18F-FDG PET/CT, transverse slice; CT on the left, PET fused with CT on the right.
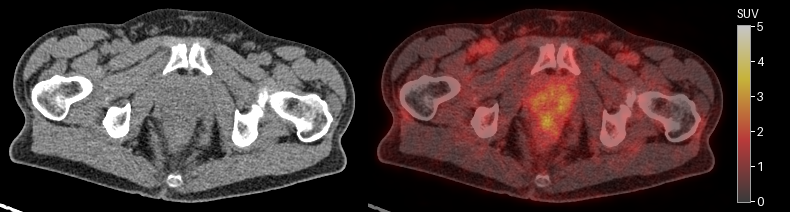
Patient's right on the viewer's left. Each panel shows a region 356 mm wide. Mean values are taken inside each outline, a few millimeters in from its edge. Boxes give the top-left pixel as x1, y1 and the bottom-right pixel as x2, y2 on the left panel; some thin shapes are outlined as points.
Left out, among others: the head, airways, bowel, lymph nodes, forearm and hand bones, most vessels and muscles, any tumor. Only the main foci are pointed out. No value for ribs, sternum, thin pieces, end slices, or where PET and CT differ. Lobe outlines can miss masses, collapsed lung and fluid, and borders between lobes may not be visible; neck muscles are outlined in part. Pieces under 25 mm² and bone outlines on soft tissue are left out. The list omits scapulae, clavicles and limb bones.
Pelvic level.
Left iliac or femoral artery at x1=259 y1=53 x2=271 y2=64. Left iliac or femoral vein at x1=250 y1=54 x2=257 y2=61. The left gluteus maximus is at x1=192 y1=145 x2=326 y2=189, mean SUV 0.6. The right gluteus maximus is at x1=33 y1=120 x2=154 y2=184, mean SUV 0.5. Left iliopsoas muscle x1=275 y1=65 x2=298 y2=87: mean SUV 0.7. Right iliopsoas muscle, x1=75 y1=51 x2=98 y2=72, mean SUV 0.7. The left pelvic bone is at x1=233 y1=107 x2=262 y2=146 and x1=190 y1=42 x2=212 y2=74, mean SUV 1.1. Right pelvic bone, x1=102 y1=104 x2=129 y2=137 and x1=163 y1=44 x2=185 y2=74, mean SUV 1.1. Coccyx or lowest sacrum at x1=168 y1=175 x2=181 y2=186.